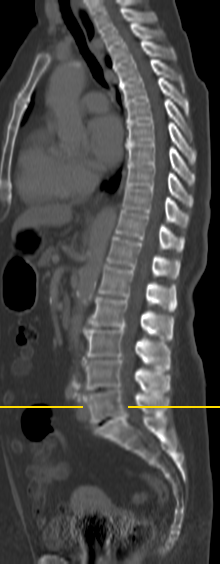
The yellow line on this side view shows where the following axial slice lies.
The slice is at L5.
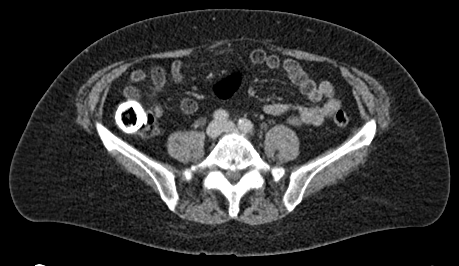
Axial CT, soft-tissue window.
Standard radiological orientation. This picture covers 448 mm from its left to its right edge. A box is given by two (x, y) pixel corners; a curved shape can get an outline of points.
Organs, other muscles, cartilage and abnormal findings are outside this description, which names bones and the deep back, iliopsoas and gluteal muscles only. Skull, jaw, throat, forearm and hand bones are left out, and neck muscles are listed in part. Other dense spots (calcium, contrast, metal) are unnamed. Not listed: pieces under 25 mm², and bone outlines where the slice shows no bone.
[{"structure": "L5 vertebra", "location": "(193, 135)-(269, 169) and outline (217, 175) (233, 187) (246, 175) (253, 176) (258, 184) (242, 193) (235, 215) (230, 214) (230, 200) (218, 188) (208, 188)"}, {"structure": "left hip bone", "location": "outline (370, 119) (375, 121) (372, 140) (319, 169) (309, 179) (301, 200) (288, 211) (283, 196) (290, 186) (291, 173) (339, 149)"}, {"structure": "right hip bone", "location": "outline (96, 123) (172, 173) (178, 195) (173, 211) (162, 199) (156, 181) (142, 166) (118, 149) (108, 149) (103, 145)"}, {"structure": "sacrum", "location": "(271, 169)-(284, 180) and (183, 169)-(192, 180)"}, {"structure": "left deep back muscles", "location": "(242, 192)-(281, 223)"}, {"structure": "right deep back muscles", "location": "(182, 187)-(227, 223)"}, {"structure": "left gluteus medius", "location": "outline (359, 147) (370, 150) (366, 162) (338, 182) (315, 194) (306, 194) (308, 184) (317, 173)"}, {"structure": "right gluteus medius", "location": "outline (106, 152) (118, 152) (135, 161) (152, 178) (155, 188) (149, 189) (138, 178) (117, 166)"}, {"structure": "left psoas", "location": "(263, 126)-(298, 158)"}, {"structure": "right psoas", "location": "(168, 130)-(204, 160)"}]